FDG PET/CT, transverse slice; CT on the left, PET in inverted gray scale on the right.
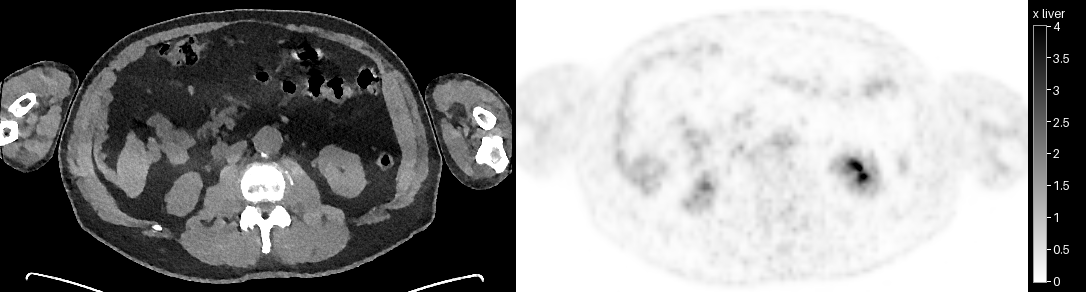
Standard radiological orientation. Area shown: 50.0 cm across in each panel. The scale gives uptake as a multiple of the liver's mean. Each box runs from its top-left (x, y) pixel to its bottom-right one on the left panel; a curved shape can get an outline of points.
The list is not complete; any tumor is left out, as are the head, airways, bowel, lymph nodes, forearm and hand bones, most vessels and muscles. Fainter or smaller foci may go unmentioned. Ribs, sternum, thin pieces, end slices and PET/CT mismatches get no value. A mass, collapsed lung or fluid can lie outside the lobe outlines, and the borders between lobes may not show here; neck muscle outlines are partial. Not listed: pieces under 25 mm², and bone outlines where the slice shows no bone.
Abdomen.
Outlined structures:
- Left kidney: (318, 147) to (366, 197); mean uptake 1.9 times the liver's
- Right kidney: (166, 173) to (201, 215)
- Liver: (116, 135) to (148, 197); here 0.8 times the whole liver's mean
- Stomach: (293, 49) to (321, 60)
- Aorta: (253, 127) to (281, 155); mean uptake 0.9 times the liver's
- Inferior vena cava: (226, 142) to (244, 163); mean uptake 0.7 times the liver's
- Left deep back muscles: (274, 214) to (345, 261); mean uptake 0.2 times the liver's
- Right deep back muscles: (186, 222) to (259, 264); mean uptake 0.2 times the liver's
- Left psoas: (289, 166) to (317, 204); mean uptake 0.2 times the liver's
- Right psoas: (204, 169) to (234, 210); mean uptake 0.2 times the liver's
- Vertebrae (parts of two levels): (239, 165) to (289, 201) and (239, 205) to (254, 229) and (275, 205) to (291, 226) and outline (275, 210) (280, 213) (283, 226) (273, 224) (269, 228) (269, 252) (262, 252) (262, 231) (258, 224) (249, 227) (250, 214) (257, 211) (261, 220) (268, 222)
- Right rib: (154, 225) to (160, 229)
Increased uptake in or close to the left kidney lies at (330, 158) to (353, 185); peak above 4 times the liver's mean, the top of the scale. Increased uptake in or close to the right kidney lies at (187, 184) to (192, 189); peak uptake 2.2 times the liver's mean.